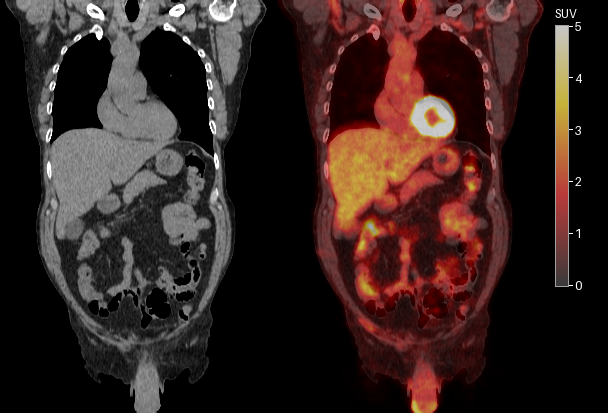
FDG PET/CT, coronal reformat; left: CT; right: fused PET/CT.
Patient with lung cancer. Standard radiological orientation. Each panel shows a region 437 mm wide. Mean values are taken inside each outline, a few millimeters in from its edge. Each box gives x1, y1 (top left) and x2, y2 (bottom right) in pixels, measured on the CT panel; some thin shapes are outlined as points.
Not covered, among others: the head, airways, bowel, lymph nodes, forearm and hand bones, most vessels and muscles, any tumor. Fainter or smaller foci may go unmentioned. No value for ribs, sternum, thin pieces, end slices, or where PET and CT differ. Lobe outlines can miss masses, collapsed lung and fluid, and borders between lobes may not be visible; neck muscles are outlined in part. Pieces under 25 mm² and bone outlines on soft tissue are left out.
The plane lies in the front part of the trunk.
Anatomy and uptake:
Gallbladder: x1=65 y1=218 x2=82 y2=238; mean SUV 1.8
Liver: x1=51 y1=128 x2=162 y2=238; mean SUV 2.7
Lower lobe of the left lung: x1=192 y1=118 x2=212 y2=154
Lower lobe of the right lung: x1=51 y1=135 x2=57 y2=141
Middle lobe of the right lung: x1=53 y1=90 x2=101 y2=134; mean SUV 0.5
Upper lobe of the left lung: x1=140 y1=30 x2=207 y2=140; mean SUV 0.4
Upper lobe of the right lung: x1=54 y1=33 x2=111 y2=92; mean SUV 0.4
Pancreas: x1=122 y1=170 x2=165 y2=203; mean SUV 1.8
Stomach with its contents: x1=155 y1=149 x2=182 y2=175 and x1=98 y1=197 x2=119 y2=212; mean SUV 1.6
Left lobe of the thyroid: x1=129 y1=4 x2=147 y2=29; mean SUV 1.2
Right lobe of the thyroid: x1=114 y1=0 x2=128 y2=25; mean SUV 1.2
Heart muscle: outline 147,100 160,100 174,112 177,120 177,129 168,140 150,140 137,131 132,116 137,116 141,120 149,134 157,135 158,137 169,134 172,129 172,120 161,106 150,106 146,110 141,110 139,105; above the display maximum of SUV 5
Right atrium: x1=95 y1=91 x2=122 y2=133; mean SUV 1.8
Left ventricle: x1=133 y1=107 x2=171 y2=136; mean SUV 4.6
Right ventricle: x1=118 y1=116 x2=141 y2=138; mean SUV 2.0
Aorta: x1=108 y1=46 x2=139 y2=111; mean SUV 1.9
Pulmonary artery: x1=131 y1=74 x2=146 y2=97; mean SUV 1.8
Left clavicle: x1=170 y1=5 x2=183 y2=17; mean SUV 0.5
Right clavicle: x1=87 y1=4 x2=102 y2=18; mean SUV 0.3
Left humerus: x1=209 y1=0 x2=235 y2=22; mean SUV 0.4
Right ribs: x1=89 y1=26 x2=101 y2=39 and x1=74 y1=35 x2=80 y2=41 and x1=61 y1=47 x2=66 y2=53 and x1=53 y1=65 x2=58 y2=73 and x1=49 y1=83 x2=54 y2=90 and x1=47 y1=104 x2=51 y2=113 and x1=46 y1=130 x2=51 y2=141 and x1=47 y1=162 x2=50 y2=177
Left ribs: x1=163 y1=25 x2=174 y2=31 and x1=183 y1=37 x2=189 y2=45 and x1=198 y1=49 x2=204 y2=57 and x1=205 y1=63 x2=210 y2=73 and x1=206 y1=81 x2=211 y2=89 and x1=208 y1=98 x2=213 y2=110 and x1=209 y1=121 x2=215 y2=133 and x1=214 y1=155 x2=218 y2=168
There is increased uptake at x1=90 y1=223 x2=98 y2=233 (peak above the display maximum of SUV 5).